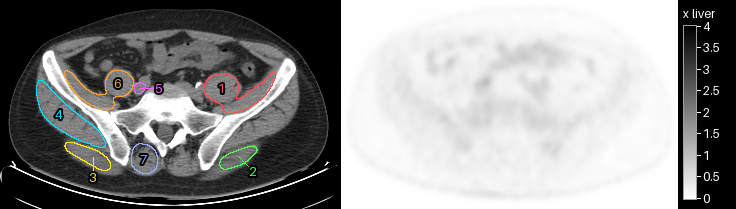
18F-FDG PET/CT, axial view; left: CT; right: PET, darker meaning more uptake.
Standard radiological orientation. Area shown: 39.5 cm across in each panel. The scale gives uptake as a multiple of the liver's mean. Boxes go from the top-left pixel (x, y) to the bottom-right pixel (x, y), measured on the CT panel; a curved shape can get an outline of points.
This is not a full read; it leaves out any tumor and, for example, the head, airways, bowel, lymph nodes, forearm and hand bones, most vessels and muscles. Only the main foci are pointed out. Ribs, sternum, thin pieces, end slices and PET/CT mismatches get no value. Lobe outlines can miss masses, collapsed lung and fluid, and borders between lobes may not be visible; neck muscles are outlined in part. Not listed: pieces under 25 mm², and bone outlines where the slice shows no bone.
Pelvic level.
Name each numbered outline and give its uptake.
1: left iliopsoas, mean uptake 0.2 times the liver's
2: left gluteus maximus, mean uptake 0.2 times the liver's
3: right gluteus maximus, mean uptake 0.2 times the liver's
4: right gluteus medius, mean uptake 0.3 times the liver's
5: right iliac vein
6: right iliopsoas, mean uptake 0.3 times the liver's
7: right deep back muscles, mean uptake 0.3 times the liver's
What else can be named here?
Left iliac artery: (195, 82) to (203, 90)
Right iliac artery: (139, 75) to (148, 83)
Left iliac vein: (179, 82) to (201, 100)
Left deep back muscles: (169, 146) to (196, 174); mean uptake 0.2 times the liver's
Left gluteus medius: outline (292, 83) (297, 90) (296, 105) (284, 125) (273, 133) (243, 145) (227, 147) (228, 141) (245, 124) (277, 102); mean uptake 0.2 times the liver's
Left ilium: outline (286, 59) (293, 63) (295, 69) (284, 88) (267, 105) (241, 122) (224, 141) (212, 164) (203, 169) (198, 157) (203, 141) (226, 116) (243, 113) (258, 103) (272, 86); mean uptake 0.4 times the liver's
Right ilium: outline (48, 51) (53, 53) (70, 89) (90, 107) (109, 114) (129, 148) (125, 164) (111, 156) (110, 147) (93, 119) (60, 93) (48, 79) (43, 67) (43, 56); mean uptake 0.5 times the liver's
Sacrum: (111, 93) to (221, 155); mean uptake 0.6 times the liver's